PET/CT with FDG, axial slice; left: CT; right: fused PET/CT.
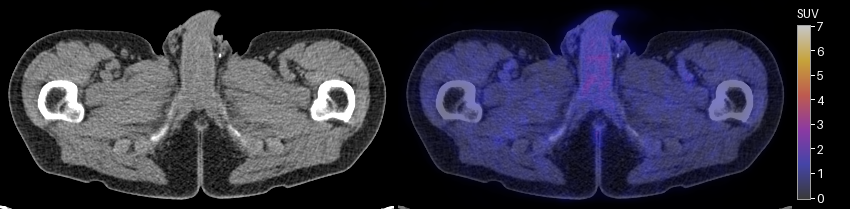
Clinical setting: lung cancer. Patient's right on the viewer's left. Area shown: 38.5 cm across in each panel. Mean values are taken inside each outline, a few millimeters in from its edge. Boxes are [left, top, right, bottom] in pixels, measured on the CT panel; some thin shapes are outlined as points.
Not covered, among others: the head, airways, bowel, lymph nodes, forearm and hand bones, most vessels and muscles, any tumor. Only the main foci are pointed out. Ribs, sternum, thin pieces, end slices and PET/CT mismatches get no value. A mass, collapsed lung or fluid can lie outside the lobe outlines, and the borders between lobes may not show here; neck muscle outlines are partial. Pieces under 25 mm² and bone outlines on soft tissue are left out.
The slice passes through the pelvis.
Left gluteus maximus, [234, 127, 344, 182], SUVmean about 0.7. The right gluteus maximus is at [56, 129, 161, 180], SUVmean about 0.7. Left inferior pubic (ischiopubic) ramus and ischium at [230, 124, 239, 136]. The right inferior pubic (ischiopubic) ramus and ischium are at [151, 127, 165, 140]. Left femur [311, 80, 354, 121]: SUVmean about 0.6. The right femur is at [38, 80, 83, 122], SUVmean about 0.6.